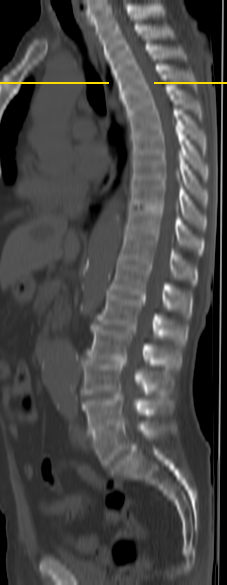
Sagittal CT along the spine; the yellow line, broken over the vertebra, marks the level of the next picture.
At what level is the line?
The slice is at T4.
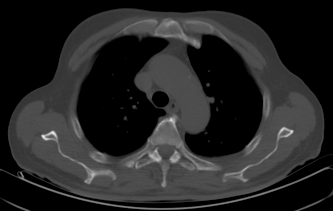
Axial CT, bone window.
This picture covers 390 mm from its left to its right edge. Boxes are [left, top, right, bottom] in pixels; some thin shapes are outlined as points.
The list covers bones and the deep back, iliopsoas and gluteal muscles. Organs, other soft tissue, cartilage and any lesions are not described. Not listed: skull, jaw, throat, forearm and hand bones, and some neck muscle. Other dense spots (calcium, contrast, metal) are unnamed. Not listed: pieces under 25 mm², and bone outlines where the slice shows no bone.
The T4 vertebra is at [152, 118, 180, 145] and [161, 164, 168, 186]. Part of T5 at [135, 149, 160, 168] and [180, 162, 194, 170] and [170, 151, 179, 160]. The left 2nd rib is at [215, 31, 228, 42]. The left 3rd rib is at [263, 94, 269, 117]. Left 4th rib: [245, 135, 260, 155]. Left 5th rib: outline 181,142 192,155 219,165 222,169 197,168 179,150 178,146. Right 3rd rib: [73, 117, 82, 139]. The right 4th rib is at [90, 151, 107, 162]. Right 5th rib at outline 150,138 153,142 150,149 136,160 133,165 124,165 123,162 141,151 147,145. Sternum: [154, 19, 187, 40]. The left scapula is at outline 282,127 286,127 292,130 292,132 288,136 282,137 278,140 276,149 271,154 259,163 248,167 244,171 244,177 246,179 245,181 235,177 230,177 225,180 223,179 223,175 225,173 237,172 250,164 260,161 270,153 275,147 278,131. Right scapula at outline 50,131 56,133 60,150 65,155 94,169 110,169 115,177 99,174 89,183 85,182 87,176 85,169 79,163 62,155 54,140 43,139 42,135. Left deep back muscles at [169, 165, 193, 183]. The right deep back muscles are at [135, 164, 160, 182].